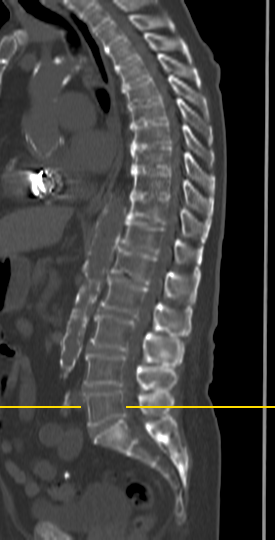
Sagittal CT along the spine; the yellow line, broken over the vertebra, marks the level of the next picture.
The line runs through the body of L5.
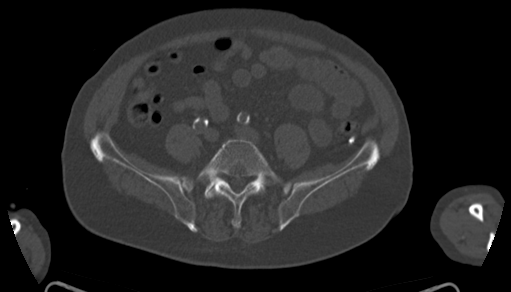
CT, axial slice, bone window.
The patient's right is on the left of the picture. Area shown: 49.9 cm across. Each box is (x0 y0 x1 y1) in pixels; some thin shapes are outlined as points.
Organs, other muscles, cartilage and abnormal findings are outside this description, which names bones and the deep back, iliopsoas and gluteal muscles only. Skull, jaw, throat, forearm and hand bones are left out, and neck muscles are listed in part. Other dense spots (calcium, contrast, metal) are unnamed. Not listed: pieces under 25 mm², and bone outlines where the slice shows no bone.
The L5 vertebra is at (199 140 278 226). The left ilium is at outline 368,140 375,140 379,147 379,159 375,165 369,169 360,166 320,186 302,201 298,215 279,229 277,209 291,194 294,183 316,180 336,172 346,166. The right ilium is at outline 97,130 107,132 115,148 145,172 178,176 182,192 195,204 193,222 196,231 191,231 186,223 177,219 173,203 161,188 113,160 97,159 90,146 91,136. Sacrum: (182 176 192 191) and (283 184 289 192). Left deep back muscles at (245 203 273 240). Right deep back muscles: (199 200 230 239). Left gluteus medius: (303 167 366 212). Right gluteus medius at outline 105,163 115,164 156,187 169,200 170,208 159,208 114,185 103,172. Left psoas at (274 124 309 165). The left iliacus is at (299 163 338 179). Right psoas at (166 126 199 159). Right iliacus: (130 155 167 172).